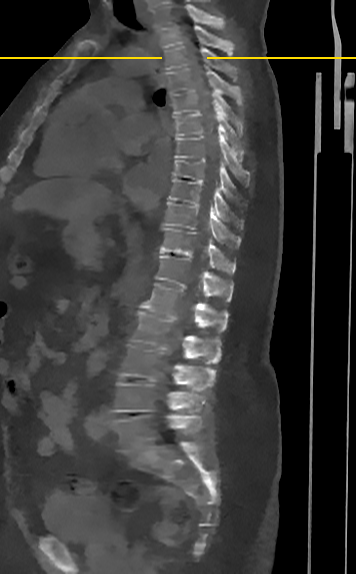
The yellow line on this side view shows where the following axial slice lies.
The slice is at T3.
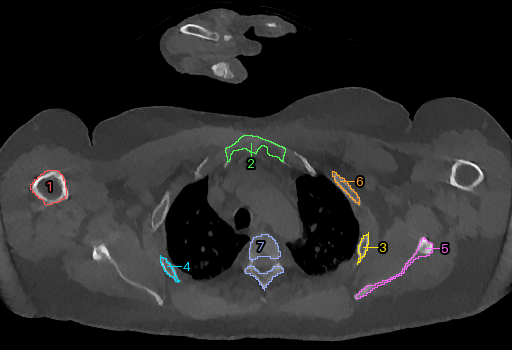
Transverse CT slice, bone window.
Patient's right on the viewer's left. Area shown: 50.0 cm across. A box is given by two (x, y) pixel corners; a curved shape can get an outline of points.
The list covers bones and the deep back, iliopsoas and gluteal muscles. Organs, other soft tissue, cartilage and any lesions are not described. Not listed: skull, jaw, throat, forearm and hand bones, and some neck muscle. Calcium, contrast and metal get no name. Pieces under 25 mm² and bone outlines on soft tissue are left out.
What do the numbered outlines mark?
1: right humerus
2: sternum
3: left 3rd rib
4: right 3rd rib
5: left scapula
6: left 2nd rib
7: T3 vertebra
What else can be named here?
Left 1st rib: (306, 165)-(314, 174)
Right 1st rib: (195, 163)-(203, 177)
Right 2nd rib: (152, 188)-(170, 228)
Left humerus: (451, 157)-(484, 190)
Right scapula: outline (100, 243) (106, 246) (109, 256) (127, 279) (151, 289) (162, 302) (159, 304) (148, 292) (127, 282) (111, 265) (95, 261) (92, 256) (93, 246)
Left deep back muscles: (269, 278)-(300, 305)
Right deep back muscles: (226, 277)-(259, 307)